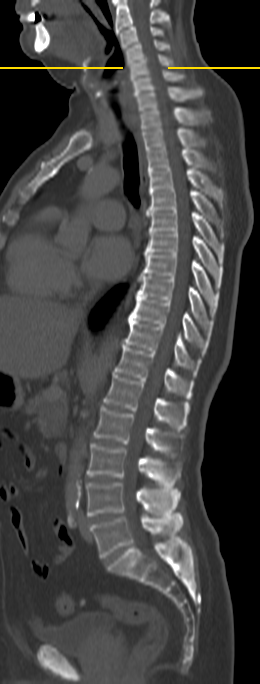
The yellow line on this side view shows where the following axial slice lies.
The line crosses the C5 vertebral body.
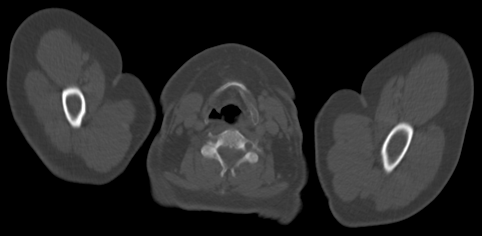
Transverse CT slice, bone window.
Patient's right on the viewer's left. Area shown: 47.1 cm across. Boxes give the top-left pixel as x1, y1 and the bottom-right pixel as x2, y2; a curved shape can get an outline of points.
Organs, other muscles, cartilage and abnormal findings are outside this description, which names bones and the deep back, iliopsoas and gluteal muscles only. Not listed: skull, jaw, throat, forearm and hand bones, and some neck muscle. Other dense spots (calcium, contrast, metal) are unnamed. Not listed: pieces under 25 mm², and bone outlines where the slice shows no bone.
Structures:
C5 vertebra: outline 226,130 237,130 252,142 257,140 257,147 261,150 256,150 249,141 245,143 245,149 218,145 215,150 226,165 221,176 219,160 202,155 201,148 207,142 218,141 209,133 217,136 and x1=236 y1=154 x2=257 y2=164
Part of C6: x1=246 y1=153 x2=255 y2=158
Left humerus: x1=381 y1=120 x2=413 y2=172
Right humerus: x1=62 y1=83 x2=85 y2=127
Left deep back muscles (part): x1=235 y1=166 x2=257 y2=186
Right deep back muscles (part): x1=199 y1=168 x2=212 y2=179